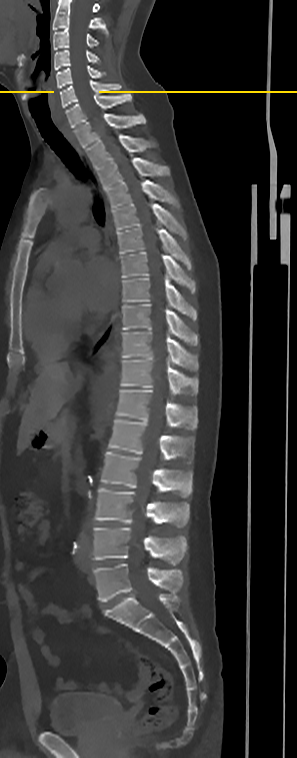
The yellow line on this side view shows where the following axial slice lies.
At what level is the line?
The slice is at C6.
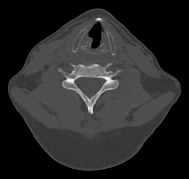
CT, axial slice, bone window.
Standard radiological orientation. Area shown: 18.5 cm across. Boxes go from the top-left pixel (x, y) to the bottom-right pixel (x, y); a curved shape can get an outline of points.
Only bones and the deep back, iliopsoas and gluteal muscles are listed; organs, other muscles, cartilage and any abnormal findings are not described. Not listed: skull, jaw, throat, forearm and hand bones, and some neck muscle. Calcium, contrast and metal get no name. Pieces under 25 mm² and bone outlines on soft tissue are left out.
C6: outline (67, 62) (74, 65) (93, 62) (103, 68) (114, 62) (113, 69) (117, 74) (74, 78) (71, 81) (88, 99) (86, 103) (73, 90) (61, 87) (61, 82) (69, 79) (60, 70) (71, 72) (74, 69) and (90, 81) to (119, 103). The left paraspinal muscles (part) are at (99, 103) to (124, 125). Right paraspinal muscles (part) at (57, 103) to (79, 122).